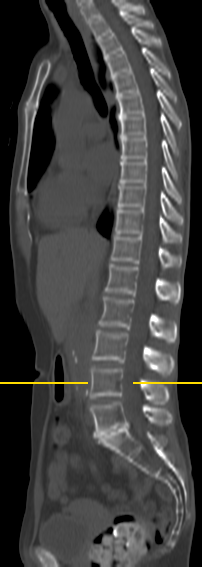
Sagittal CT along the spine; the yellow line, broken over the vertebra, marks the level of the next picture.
The slice is at L4.
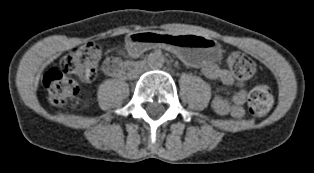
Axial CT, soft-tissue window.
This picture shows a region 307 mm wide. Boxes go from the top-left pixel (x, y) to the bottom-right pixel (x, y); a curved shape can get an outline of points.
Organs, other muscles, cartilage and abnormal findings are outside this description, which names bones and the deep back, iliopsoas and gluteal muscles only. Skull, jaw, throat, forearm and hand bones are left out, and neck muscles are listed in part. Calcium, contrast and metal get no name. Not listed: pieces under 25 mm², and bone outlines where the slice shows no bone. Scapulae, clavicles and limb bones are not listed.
| Structure | Location |
|---|---|
| L4 | outline (149, 71) (162, 71) (173, 79) (177, 101) (189, 113) (188, 121) (178, 113) (158, 124) (154, 129) (154, 141) (150, 138) (150, 125) (145, 119) (131, 113) (117, 113) (131, 101) (138, 80) |
| left paraspinal muscles | (160, 121) to (218, 157) |
| right paraspinal muscles | (88, 118) to (148, 157) |
| left psoas muscle | (180, 74) to (208, 108) |
| right psoas muscle | (99, 75) to (128, 107) |